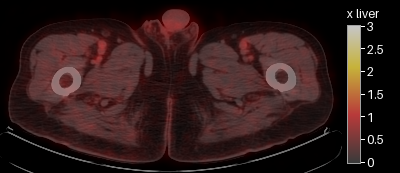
PET/CT with FDG, transverse slice; fused image.
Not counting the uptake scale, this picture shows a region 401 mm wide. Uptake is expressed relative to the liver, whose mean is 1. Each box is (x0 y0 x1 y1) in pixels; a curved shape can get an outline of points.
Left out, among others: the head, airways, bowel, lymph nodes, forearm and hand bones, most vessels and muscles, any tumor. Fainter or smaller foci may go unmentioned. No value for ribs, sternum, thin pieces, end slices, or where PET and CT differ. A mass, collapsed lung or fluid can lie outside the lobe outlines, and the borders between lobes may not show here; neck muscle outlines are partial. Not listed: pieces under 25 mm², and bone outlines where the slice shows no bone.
Level of the upper thighs, below the pelvic bones.
Left gluteus maximus, (206 97 283 139), about 0.3 x liver. Right gluteus maximus, (59 103 133 142), about 0.3 x liver. Left femur, (266 63 295 91), about 0.2 x liver. Right femur (51 66 80 95): about 0.4 x liver.